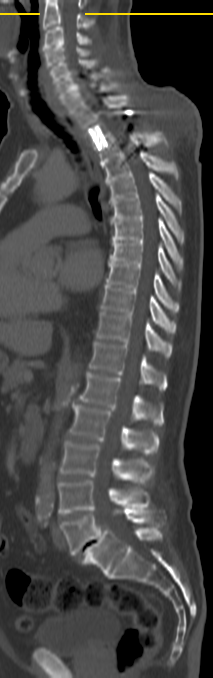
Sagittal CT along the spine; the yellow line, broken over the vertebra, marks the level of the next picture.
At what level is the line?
The line crosses the C2 vertebral body.
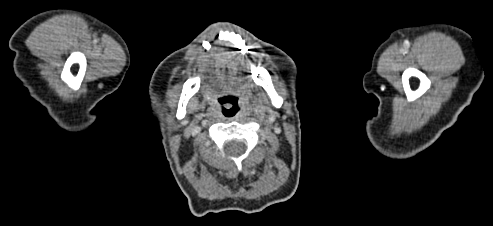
CT, axial slice, soft-tissue window.
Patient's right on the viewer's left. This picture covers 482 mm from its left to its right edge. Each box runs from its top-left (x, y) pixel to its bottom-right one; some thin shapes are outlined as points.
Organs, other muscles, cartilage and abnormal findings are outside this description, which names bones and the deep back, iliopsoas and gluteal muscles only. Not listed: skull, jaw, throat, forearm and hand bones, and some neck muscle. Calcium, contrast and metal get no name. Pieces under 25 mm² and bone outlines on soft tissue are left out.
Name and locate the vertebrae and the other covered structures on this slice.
C2 vertebra: (210, 123) to (258, 148) and (234, 152) to (247, 168). The left humerus is at (402, 67) to (430, 101). Right humerus at (62, 51) to (85, 89).